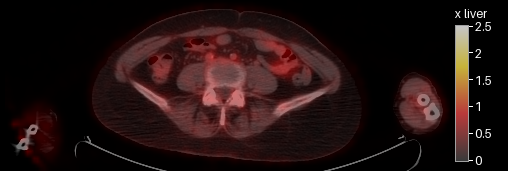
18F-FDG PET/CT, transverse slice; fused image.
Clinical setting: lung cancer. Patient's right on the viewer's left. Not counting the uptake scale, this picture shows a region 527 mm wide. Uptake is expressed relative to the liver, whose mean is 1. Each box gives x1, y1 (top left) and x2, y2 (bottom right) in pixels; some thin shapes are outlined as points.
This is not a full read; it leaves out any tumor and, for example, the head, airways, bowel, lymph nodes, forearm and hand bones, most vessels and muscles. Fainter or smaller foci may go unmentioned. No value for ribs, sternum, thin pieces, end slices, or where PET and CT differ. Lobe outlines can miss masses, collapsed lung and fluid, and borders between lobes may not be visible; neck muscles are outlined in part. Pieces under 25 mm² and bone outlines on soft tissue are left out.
Level of the iliac crests.
| Structure | Location | Uptake |
|---|---|---|
| left common iliac artery | x1=230 y1=54 x2=236 y2=59 | - |
| right iliac artery | x1=205 y1=53 x2=213 y2=59 | - |
| left common iliac vein | x1=218 y1=57 x2=226 y2=60 | - |
| right common iliac vein | x1=205 y1=59 x2=212 y2=63 | - |
| left deep back muscles | x1=228 y1=106 x2=272 y2=137 | mean uptake 0.3 times the liver's |
| right deep back muscles | x1=170 y1=103 x2=217 y2=136 | mean uptake 0.3 times the liver's |
| left psoas | x1=248 y1=65 x2=274 y2=92 | mean uptake 0.3 times the liver's |
| right psoas | x1=177 y1=64 x2=203 y2=90 | mean uptake 0.3 times the liver's |
| left ilium | outline 319,90 325,90 313,99 280,115 274,113 279,105 | - |
| right ilium | outline 134,83 163,99 168,107 163,109 150,100 135,87 | - |
| vertebrae (parts of two levels) | outline 209,80 228,84 239,82 243,93 243,104 240,105 238,98 233,96 236,88 226,85 214,86 212,88 214,95 210,96 204,104 204,91 and x1=206 y1=97 x2=215 y2=104 and x1=230 y1=98 x2=239 y2=105 and x1=220 y1=109 x2=224 y2=124 | - |